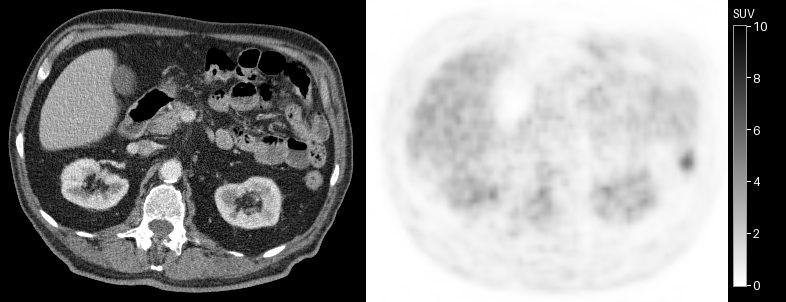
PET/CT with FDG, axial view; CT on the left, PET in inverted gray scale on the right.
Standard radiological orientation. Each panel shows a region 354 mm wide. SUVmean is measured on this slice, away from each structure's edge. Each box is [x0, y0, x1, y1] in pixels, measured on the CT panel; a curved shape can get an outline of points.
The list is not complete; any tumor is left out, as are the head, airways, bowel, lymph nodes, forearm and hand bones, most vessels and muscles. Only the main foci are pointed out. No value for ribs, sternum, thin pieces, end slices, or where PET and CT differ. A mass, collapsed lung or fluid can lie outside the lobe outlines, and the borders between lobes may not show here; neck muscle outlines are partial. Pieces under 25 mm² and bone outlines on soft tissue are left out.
The slice passes through the abdomen.
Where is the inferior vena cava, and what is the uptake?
At [136, 140, 155, 154]; SUVmean about 1.2, below the liver.
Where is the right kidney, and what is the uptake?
At [61, 158, 128, 210]; SUVmean about 2.0, below the liver.
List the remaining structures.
Stomach: [160, 80, 179, 99]
Right psoas: [130, 208, 137, 220]
Left deep back muscles: [166, 246, 245, 277]; SUVmean about 0.7
Gallbladder: [112, 64, 134, 94]; SUVmean about 1.9, below the liver
Left ribs: [330, 166, 337, 185] and [263, 246, 283, 256] and [227, 251, 240, 256]
Aorta: [160, 160, 182, 182]; SUVmean about 1.6, below the liver
Vertebrae (parts of two levels): [118, 184, 185, 254] and [146, 238, 151, 247] and [163, 240, 172, 250] and [152, 266, 162, 270]; SUVmean about 1.9
Left kidney: [215, 177, 280, 228]; SUVmean about 1.9, below the liver
Liver: [38, 49, 119, 151]; SUVmean about 2.4
Pancreas: [149, 101, 188, 134]; SUVmean about 1.6, below the liver
Right ribs: [38, 68, 48, 79] and [16, 134, 22, 157] and [41, 211, 57, 227] and [78, 232, 94, 236]
Right deep back muscles: [72, 240, 149, 270]; SUVmean about 0.6
There is also increased uptake at [316, 156, 325, 167] (peak SUV 5.3 in this picture), outside the named organs.